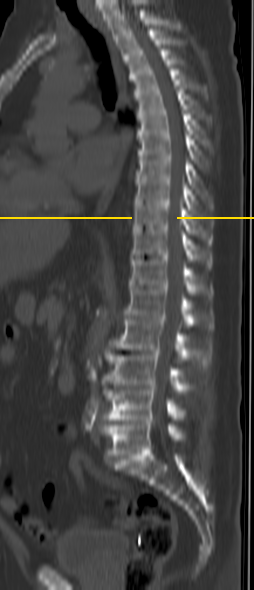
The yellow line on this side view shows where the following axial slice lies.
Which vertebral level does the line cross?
Level: T10.
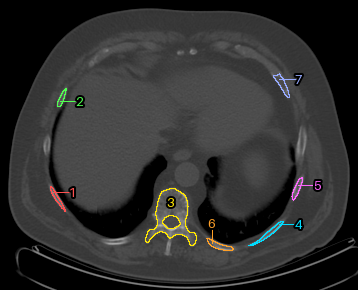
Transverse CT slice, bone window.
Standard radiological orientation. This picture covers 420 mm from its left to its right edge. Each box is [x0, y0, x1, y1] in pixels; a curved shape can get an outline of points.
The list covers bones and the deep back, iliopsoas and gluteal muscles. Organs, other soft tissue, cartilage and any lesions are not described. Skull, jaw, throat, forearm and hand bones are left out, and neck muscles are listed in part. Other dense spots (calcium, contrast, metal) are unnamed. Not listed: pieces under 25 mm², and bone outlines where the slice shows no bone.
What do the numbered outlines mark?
1: right 9th rib
2: right 7th rib
3: T10 vertebra
4: left 9th rib
5: left 8th rib
6: left 10th rib
7: left 6th rib
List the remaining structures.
Part of T9: [165, 239, 170, 254]
Left 7th rib: [295, 128, 305, 161]
Right 8th rib: [44, 136, 49, 155]
Right 10th rib: [102, 237, 131, 244]
Left deep back muscles: [173, 240, 222, 263]
Right deep back muscles: [117, 237, 164, 257]